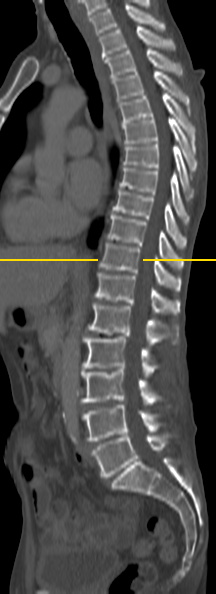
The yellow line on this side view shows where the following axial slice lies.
The line runs through the body of T11.
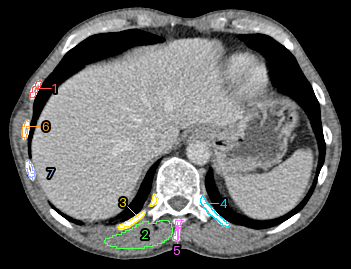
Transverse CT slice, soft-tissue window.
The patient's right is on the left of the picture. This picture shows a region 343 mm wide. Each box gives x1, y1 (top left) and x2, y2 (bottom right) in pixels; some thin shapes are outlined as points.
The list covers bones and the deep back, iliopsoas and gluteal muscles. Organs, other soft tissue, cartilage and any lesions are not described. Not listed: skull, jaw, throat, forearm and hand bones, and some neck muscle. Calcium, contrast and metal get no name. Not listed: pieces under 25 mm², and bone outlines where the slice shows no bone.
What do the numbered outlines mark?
1: right 7th rib
2: right deep back muscles
3: right 11th rib
4: left 11th rib
5: T10 vertebra
6: right 8th rib
7: right 9th rib
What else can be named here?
T11 vertebra: x1=150 y1=157 x2=208 y2=220
Left 7th rib: x1=312 y1=83 x2=323 y2=103
Left 8th rib: x1=322 y1=126 x2=331 y2=142
Left 9th rib: x1=318 y1=166 x2=326 y2=183
Left 10th rib: x1=273 y1=214 x2=300 y2=231
Right 6th rib: x1=64 y1=41 x2=71 y2=51
Right 10th rib: x1=50 y1=209 x2=69 y2=226
Left deep back muscles: x1=182 y1=220 x2=251 y2=249